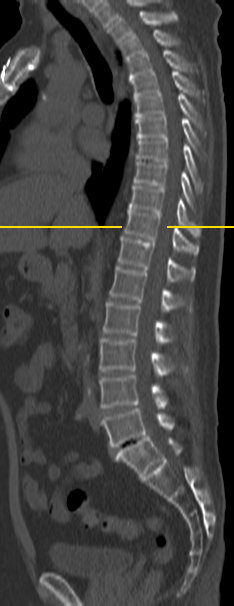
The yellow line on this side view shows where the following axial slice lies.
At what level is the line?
The line runs through the body of T11.
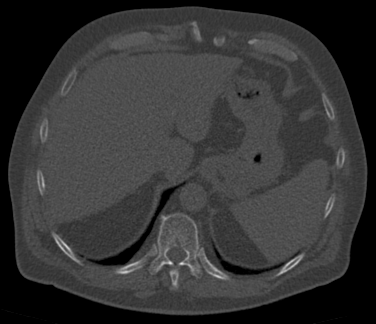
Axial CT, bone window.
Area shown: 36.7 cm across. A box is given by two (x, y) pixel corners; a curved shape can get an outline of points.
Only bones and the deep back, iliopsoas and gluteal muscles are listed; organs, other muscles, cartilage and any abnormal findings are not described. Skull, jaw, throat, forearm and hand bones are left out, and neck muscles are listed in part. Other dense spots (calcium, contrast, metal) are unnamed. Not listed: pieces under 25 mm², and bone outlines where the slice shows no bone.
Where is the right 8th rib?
At (40, 119)-(47, 143).
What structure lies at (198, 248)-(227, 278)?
Left 11th rib.
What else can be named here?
Right 11th rib: (117, 259)-(146, 272) and (148, 246)-(156, 256)
Right 10th rib: (54, 233)-(82, 265)
Left 7th rib: (323, 95)-(333, 120)
Left 10th rib: (274, 255)-(302, 277)
Right deep back muscles: (112, 272)-(168, 289)
Right 7th rib: (62, 70)-(76, 95)
Left 8th rib: (337, 149)-(344, 168)
T11 vertebra: (149, 213)-(201, 277)
Part of T10: (169, 269)-(179, 285)
Left deep back muscles: (180, 272)-(244, 297)
Right 9th rib: (37, 170)-(44, 195)
Left 9th rib: (323, 195)-(333, 218)